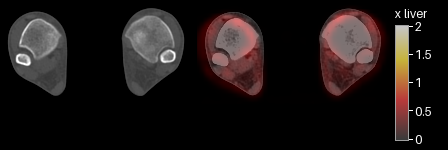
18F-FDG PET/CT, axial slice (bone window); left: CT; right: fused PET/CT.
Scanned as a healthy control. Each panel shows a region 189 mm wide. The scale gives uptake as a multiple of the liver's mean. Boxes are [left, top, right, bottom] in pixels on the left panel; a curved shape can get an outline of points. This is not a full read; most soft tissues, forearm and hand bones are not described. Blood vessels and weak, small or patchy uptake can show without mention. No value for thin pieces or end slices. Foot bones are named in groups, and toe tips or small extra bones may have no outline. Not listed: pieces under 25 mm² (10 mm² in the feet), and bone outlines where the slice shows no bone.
Lower legs.
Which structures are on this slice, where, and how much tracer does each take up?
[{"structure": "left fibula", "location": "[159, 48, 175, 63]"}, {"structure": "right fibula", "location": "[15, 52, 31, 66]"}, {"structure": "left tibia", "location": "[125, 15, 174, 62]", "uptake": "about 0.1 x liver"}, {"structure": "right tibia", "location": "[19, 18, 60, 61]", "uptake": "about 0.2 x liver"}]